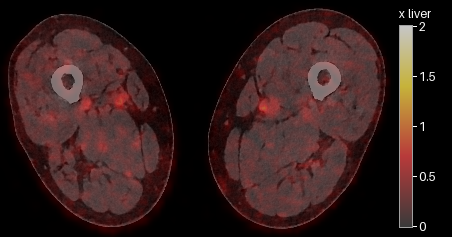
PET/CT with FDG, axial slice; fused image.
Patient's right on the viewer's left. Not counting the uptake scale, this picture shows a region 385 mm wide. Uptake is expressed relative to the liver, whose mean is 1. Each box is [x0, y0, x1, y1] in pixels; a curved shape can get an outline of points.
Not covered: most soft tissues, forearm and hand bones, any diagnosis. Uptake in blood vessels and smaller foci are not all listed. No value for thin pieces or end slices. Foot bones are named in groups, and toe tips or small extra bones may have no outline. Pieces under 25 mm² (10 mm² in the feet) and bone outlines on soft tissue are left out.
Thighs.
Left femur [308, 60, 341, 99]: mean uptake 0.1 times the liver's. Right femur [51, 63, 83, 102]: mean uptake 0.2 times the liver's.